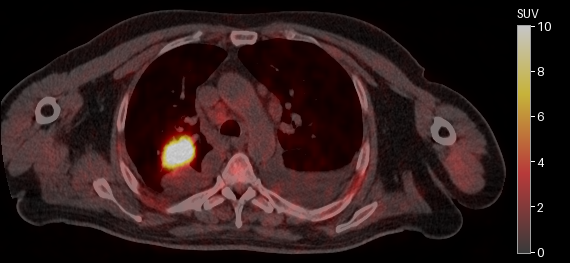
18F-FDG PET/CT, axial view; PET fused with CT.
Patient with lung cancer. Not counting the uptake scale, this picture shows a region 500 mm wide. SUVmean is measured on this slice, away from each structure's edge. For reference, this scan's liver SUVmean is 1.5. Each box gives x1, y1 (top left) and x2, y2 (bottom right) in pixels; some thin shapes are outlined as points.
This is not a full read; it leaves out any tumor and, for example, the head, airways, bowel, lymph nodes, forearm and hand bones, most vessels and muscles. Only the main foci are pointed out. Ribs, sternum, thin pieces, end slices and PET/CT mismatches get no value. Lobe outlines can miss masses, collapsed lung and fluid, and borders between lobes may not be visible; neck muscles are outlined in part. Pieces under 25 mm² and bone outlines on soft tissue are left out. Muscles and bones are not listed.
Chest.
[{"structure": "left lower lobe", "location": "x1=282 y1=147 x2=355 y2=170", "uptake": "SUVmean about 0.9, below the liver"}, {"structure": "left upper lobe", "location": "x1=238 y1=39 x2=362 y2=150", "uptake": "SUVmean about 0.7, below the liver"}, {"structure": "right upper lobe", "location": "x1=126 y1=45 x2=225 y2=190 and x1=193 y1=135 x2=210 y2=169", "uptake": "SUVmean about 0.6, well below the liver"}, {"structure": "aorta", "location": "x1=218 y1=73 x2=274 y2=161", "uptake": "SUVmean about 1.1, below the liver"}]
There is a focus of increased uptake in the chest, right of the midline, next to the right upper lobe (peak over SUV 10, where the scale ends), at x1=159 y1=130 x2=196 y2=177. A focus of increased uptake lies in the chest, left of the midline, next to a left rib, at x1=350 y1=173 x2=364 y2=194; peak SUV 3.0 in this picture. Focal uptake in the chest, right of the midline, at x1=217 y1=113 x2=224 y2=122: peak SUV 2.9 in this picture.